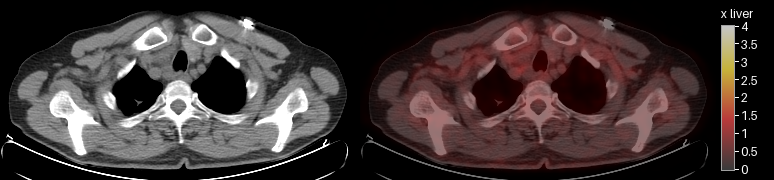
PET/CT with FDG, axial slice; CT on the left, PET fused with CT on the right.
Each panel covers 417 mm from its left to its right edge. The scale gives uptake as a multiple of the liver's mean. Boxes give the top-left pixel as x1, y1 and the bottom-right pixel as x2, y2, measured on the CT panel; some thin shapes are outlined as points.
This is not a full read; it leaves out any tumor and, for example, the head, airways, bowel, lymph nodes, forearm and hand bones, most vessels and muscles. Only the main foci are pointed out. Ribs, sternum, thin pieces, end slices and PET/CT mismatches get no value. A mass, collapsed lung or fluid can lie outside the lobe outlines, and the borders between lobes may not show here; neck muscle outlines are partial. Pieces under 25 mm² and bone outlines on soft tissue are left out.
Level of the thoracic inlet.
[{"structure": "left upper lobe", "location": "x1=192 y1=57 x2=245 y2=112", "uptake": "mean uptake 0.3 times the liver's"}, {"structure": "right upper lobe", "location": "x1=114 y1=67 x2=160 y2=114", "uptake": "mean uptake 0.3 times the liver's"}, {"structure": "left thyroid lobe", "location": "x1=181 y1=40 x2=200 y2=61"}, {"structure": "right thyroid lobe", "location": "x1=163 y1=42 x2=178 y2=58"}, {"structure": "left deep back muscles", "location": "x1=183 y1=119 x2=208 y2=138", "uptake": "mean uptake 0.4 times the liver's"}, {"structure": "right deep back muscles", "location": "x1=149 y1=119 x2=173 y2=139", "uptake": "mean uptake 0.3 times the liver's"}, {"structure": "left clavicle", "location": "x1=192 y1=25 x2=220 y2=45", "uptake": "mean uptake 0.5 times the liver's"}, {"structure": "right clavicle", "location": "x1=132 y1=27 x2=166 y2=53", "uptake": "mean uptake 0.6 times the liver's"}, {"structure": "left scapula", "location": "outline 296,88 303,90 308,104 304,111 296,112 292,116 289,137 277,151 273,148 279,135 278,126 271,121 260,121", "uptake": "mean uptake 0.4 times the liver's"}, {"structure": "right scapula", "location": "x1=50 y1=91 x2=94 y2=154", "uptake": "mean uptake 0.5 times the liver's"}, {"structure": "vertebrae (parts of two levels)", "location": "x1=164 y1=81 x2=190 y2=96 and outline 177,95 189,96 190,104 208,118 201,120 190,116 181,123 179,130 177,122 168,116 149,119 152,113 166,104 167,98"}, {"structure": "right ribs", "location": "x1=118 y1=62 x2=133 y2=77 and x1=106 y1=93 x2=115 y2=108 and outline 160,95 163,96 164,101 148,115 133,125 124,125 125,120 154,105"}, {"structure": "left ribs", "location": "x1=222 y1=52 x2=238 y2=67 and x1=246 y1=82 x2=256 y2=98 and outline 195,93 197,99 208,109 221,114 240,115 242,117 239,121 230,123 211,116 192,100"}]